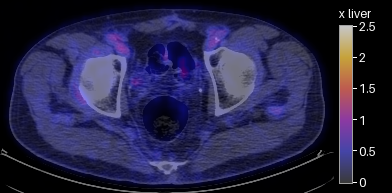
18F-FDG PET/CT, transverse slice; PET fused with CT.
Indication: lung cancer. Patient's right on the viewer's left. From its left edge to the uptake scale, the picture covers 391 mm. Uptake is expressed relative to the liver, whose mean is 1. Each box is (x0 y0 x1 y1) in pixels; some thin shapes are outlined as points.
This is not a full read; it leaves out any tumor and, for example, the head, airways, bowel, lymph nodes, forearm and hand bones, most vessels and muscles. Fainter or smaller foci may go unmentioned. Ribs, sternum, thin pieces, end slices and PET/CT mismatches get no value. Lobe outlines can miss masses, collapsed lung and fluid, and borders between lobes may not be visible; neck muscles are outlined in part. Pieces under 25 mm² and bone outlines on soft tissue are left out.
Pelvic level.
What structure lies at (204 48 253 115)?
Left ilium and acetabulum, mean uptake 0.1 times the liver's.
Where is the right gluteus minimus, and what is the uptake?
At (52 64 89 111); mean uptake 0.3 times the liver's.
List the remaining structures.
Left external iliac or femoral vein: (203 38 215 49)
Left gluteus minimus: (250 53 281 105); mean uptake 0.2 times the liver's
Right gluteus medius: (23 69 66 122); mean uptake 0.3 times the liver's
Right gluteus maximus: (40 122 146 171); mean uptake 0.3 times the liver's
Right femur: (83 68 107 89)
Right ilium and acetabulum: (81 55 125 117); mean uptake 0.2 times the liver's
Left iliopsoas: (223 28 266 49); mean uptake 0.3 times the liver's
Coccyx or lowest sacrum: (150 161 185 173)
Left gluteus medius: (266 67 304 117); mean uptake 0.5 times the liver's
Right external iliac or femoral vein: (114 43 128 55)
Right external iliac or femoral artery: (105 35 115 44)
Left gluteus maximus: (195 114 301 168); mean uptake 0.2 times the liver's
Left external iliac or femoral artery: (214 31 225 41)
Right iliopsoas: (63 34 111 55); mean uptake 0.4 times the liver's
Left femur: (223 57 255 89); mean uptake 0.1 times the liver's